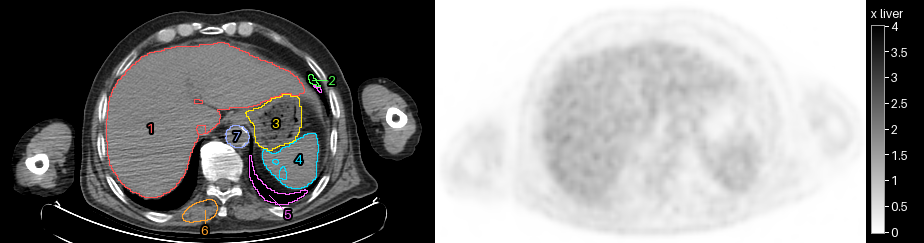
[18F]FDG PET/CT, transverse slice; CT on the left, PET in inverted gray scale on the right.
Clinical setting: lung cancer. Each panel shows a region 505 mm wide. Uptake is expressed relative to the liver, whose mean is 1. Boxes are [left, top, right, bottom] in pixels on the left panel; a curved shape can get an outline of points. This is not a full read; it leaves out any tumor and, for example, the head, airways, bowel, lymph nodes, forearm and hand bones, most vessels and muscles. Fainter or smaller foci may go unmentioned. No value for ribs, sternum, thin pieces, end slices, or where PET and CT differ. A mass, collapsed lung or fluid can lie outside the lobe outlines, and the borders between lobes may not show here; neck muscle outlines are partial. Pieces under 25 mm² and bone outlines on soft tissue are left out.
Lower chest and upper abdomen.
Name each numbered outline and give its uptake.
1: liver, mean uptake on this slice 1.0 times the whole liver's mean
2: left upper lobe
3: stomach, mean uptake 0.4 times the liver's
4: spleen, mean uptake 0.8 times the liver's
5: left lower lobe
6: right deep back muscles, mean uptake 0.4 times the liver's
7: aorta, mean uptake 0.8 times the liver's
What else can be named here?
Right lower lobe: outline 198,146 196,184 183,204 172,209 157,210 132,200 130,196 147,201 153,206 158,203 171,203 169,197 187,176 191,156
Inferior vena cava: [197, 126, 204, 133]
Left deep back muscles: [229, 200, 264, 219]; mean uptake 0.4 times the liver's
Left humerus: [386, 107, 406, 127]; mean uptake 0.2 times the liver's
Right humerus: [26, 154, 48, 174]; mean uptake 0.2 times the liver's
Sternum: [203, 27, 221, 33]
Vertebrae (parts of two levels): [202, 144, 241, 180] and [207, 188, 241, 202] and [219, 207, 225, 215]
Right ribs: [117, 56, 133, 74] and [99, 96, 105, 120] and [98, 137, 104, 158] and [107, 177, 125, 202] and [147, 212, 171, 221]
Left ribs: [308, 59, 325, 79] and [330, 93, 338, 117] and [331, 131, 336, 153] and [308, 177, 328, 201] and [269, 207, 290, 215]